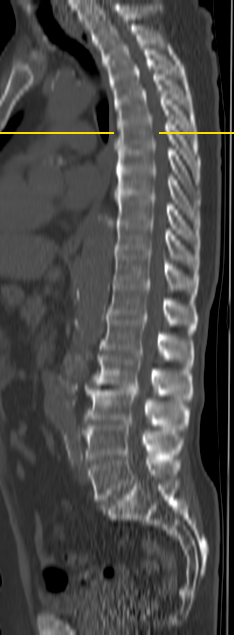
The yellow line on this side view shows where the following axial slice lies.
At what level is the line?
The line crosses the T6 vertebral body.
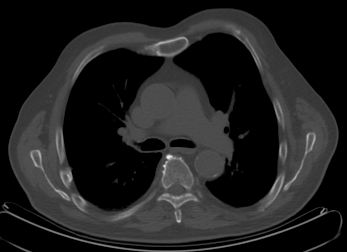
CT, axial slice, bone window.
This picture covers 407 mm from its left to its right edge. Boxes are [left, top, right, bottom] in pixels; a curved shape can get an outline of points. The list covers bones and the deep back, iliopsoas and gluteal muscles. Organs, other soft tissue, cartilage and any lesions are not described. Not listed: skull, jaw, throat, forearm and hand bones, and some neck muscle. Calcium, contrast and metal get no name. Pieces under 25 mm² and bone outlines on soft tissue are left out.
The part of T5 is at [175, 209, 180, 222]. The T6 vertebra is at [161, 155, 193, 189] and [158, 193, 197, 208]. Left rib 3 at [236, 31, 262, 70]. The left rib 4 is at [274, 102, 283, 127]. Left rib 5: [279, 144, 286, 161]. Left rib 6 at outline 281,175 283,176 283,180 276,196 266,207 261,209 276,180. Right rib 3 at [72, 51, 98, 81]. Right rib 4: [56, 130, 63, 162]. The right rib 5 is at [60, 171, 71, 187]. Right rib 6: [75, 196, 86, 211]. Right rib 7: [115, 192, 154, 219]. Sternum: [153, 36, 188, 56]. Left scapula: outline 310,132 313,132 315,135 312,148 305,155 295,179 284,190 284,186 291,180 300,166 305,153 306,135. Right scapula at outline 32,150 40,151 42,167 49,181 54,187 64,192 70,200 65,199 57,192 48,182 42,170 34,164 30,156. Left paraspinal muscles at [183, 204, 213, 223]. Right paraspinal muscles: [141, 203, 172, 223].